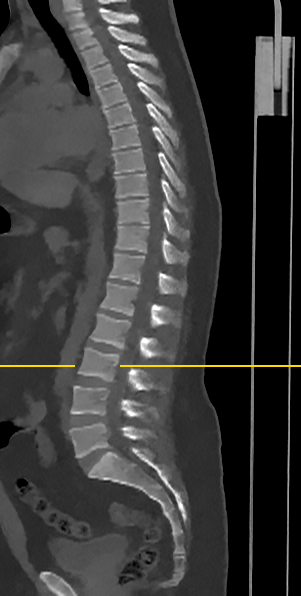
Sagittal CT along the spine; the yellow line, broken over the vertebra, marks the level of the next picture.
The line crosses the L3 vertebral body.
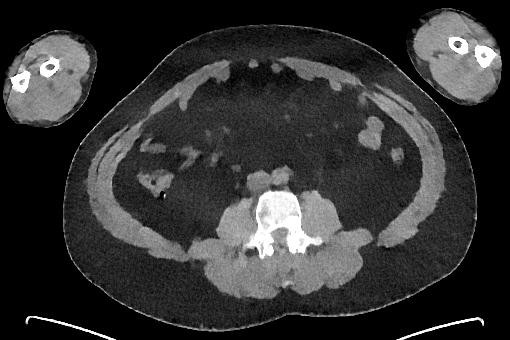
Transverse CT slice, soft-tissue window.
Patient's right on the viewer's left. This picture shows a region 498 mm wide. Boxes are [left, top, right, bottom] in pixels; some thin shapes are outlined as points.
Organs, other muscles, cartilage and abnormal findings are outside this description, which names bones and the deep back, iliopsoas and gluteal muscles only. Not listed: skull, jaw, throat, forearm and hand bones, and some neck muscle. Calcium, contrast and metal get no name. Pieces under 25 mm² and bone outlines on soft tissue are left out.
| Structure | Location |
|---|---|
| part of L2 | [290, 243, 295, 252] |
| L3 vertebra | [241, 191, 321, 256] |
| left deep back muscles | [291, 245, 357, 290] |
| right deep back muscles | [209, 254, 279, 296] |
| left psoas | [301, 192, 337, 233] |
| right psoas | [220, 202, 253, 244] |